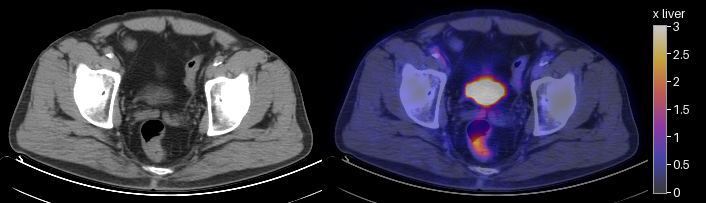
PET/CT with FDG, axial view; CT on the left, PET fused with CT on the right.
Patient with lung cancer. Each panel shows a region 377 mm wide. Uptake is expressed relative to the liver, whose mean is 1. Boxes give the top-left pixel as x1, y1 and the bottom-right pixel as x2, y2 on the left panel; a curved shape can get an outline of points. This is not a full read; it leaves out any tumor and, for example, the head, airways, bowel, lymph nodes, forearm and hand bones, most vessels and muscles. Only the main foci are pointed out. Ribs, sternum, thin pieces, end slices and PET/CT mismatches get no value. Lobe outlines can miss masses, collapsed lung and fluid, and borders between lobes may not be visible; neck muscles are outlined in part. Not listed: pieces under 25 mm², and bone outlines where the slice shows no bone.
Pelvis.
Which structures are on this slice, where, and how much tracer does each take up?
The urinary bladder is at x1=149 y1=91 x2=165 y2=97. Left external iliac or femoral artery: x1=213 y1=57 x2=223 y2=65. Right external iliac or femoral artery at x1=104 y1=48 x2=112 y2=57. Left external iliac or femoral vein: x1=205 y1=65 x2=215 y2=77. The right external iliac or femoral vein is at x1=110 y1=57 x2=119 y2=69. Left gluteus maximus, x1=181 y1=129 x2=299 y2=179, mean uptake 0.2 times the liver's. The right gluteus maximus is at outline 33,114 42,126 55,133 87,139 101,145 132,164 137,173 131,177 108,173 27,147 21,135, mean uptake 0.3 times the liver's. Left gluteus medius, x1=253 y1=75 x2=292 y2=140, mean uptake 0.2 times the liver's. Right gluteus medius x1=31 y1=64 x2=64 y2=130: mean uptake 0.3 times the liver's. Left gluteus minimus x1=242 y1=73 x2=269 y2=130: mean uptake 0.2 times the liver's. Right gluteus minimus x1=56 y1=68 x2=80 y2=118: mean uptake 0.3 times the liver's. Left iliopsoas x1=216 y1=52 x2=259 y2=75: mean uptake 0.2 times the liver's. Right iliopsoas, x1=68 y1=43 x2=109 y2=68, mean uptake 0.4 times the liver's. The left ilium and acetabulum are at x1=205 y1=73 x2=249 y2=135, mean uptake 0.4 times the liver's. Right ilium and acetabulum, x1=74 y1=64 x2=119 y2=128, mean uptake 0.5 times the liver's. Coccyx or lowest sacrum: x1=145 y1=167 x2=170 y2=174. Left femur at x1=225 y1=94 x2=233 y2=105. Right femur at x1=85 y1=89 x2=96 y2=95.
On PET there is increased uptake at x1=139 y1=77 x2=178 y2=105, in or next to the urinary bladder (peak above 3 times the liver's mean, the top of the scale).
There is also increased uptake at x1=147 y1=139 x2=153 y2=148 (peak uptake 2.4 times the liver's mean), outside the named organs.